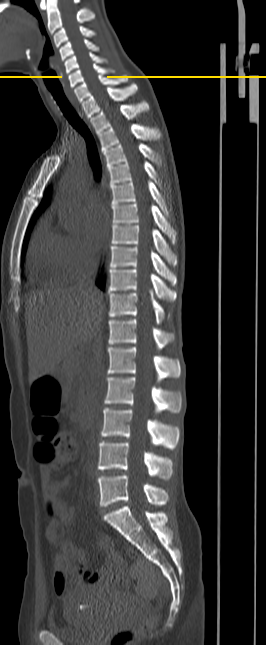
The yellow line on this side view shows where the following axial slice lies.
The slice is at C6.
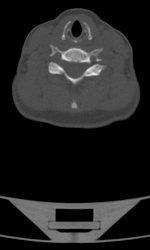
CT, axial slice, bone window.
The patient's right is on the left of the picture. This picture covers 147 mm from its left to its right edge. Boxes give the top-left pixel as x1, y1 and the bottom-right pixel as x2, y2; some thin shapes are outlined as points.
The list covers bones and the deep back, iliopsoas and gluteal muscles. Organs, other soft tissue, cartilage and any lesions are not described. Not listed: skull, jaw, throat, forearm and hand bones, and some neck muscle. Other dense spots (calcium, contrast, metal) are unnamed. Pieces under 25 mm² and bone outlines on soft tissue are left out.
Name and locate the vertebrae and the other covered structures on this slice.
On this slice:
- C6 vertebra: x1=50 y1=44 x2=101 y2=62 and x1=84 y1=72 x2=98 y2=76
- Part of C7: x1=49 y1=61 x2=81 y2=82 and x1=84 y1=64 x2=105 y2=73
- Left deep back muscles (part): x1=79 y1=84 x2=101 y2=105
- Right deep back muscles (part): x1=42 y1=81 x2=66 y2=103